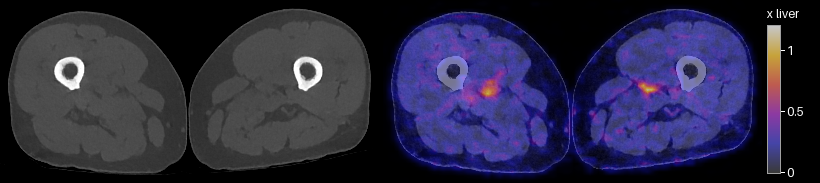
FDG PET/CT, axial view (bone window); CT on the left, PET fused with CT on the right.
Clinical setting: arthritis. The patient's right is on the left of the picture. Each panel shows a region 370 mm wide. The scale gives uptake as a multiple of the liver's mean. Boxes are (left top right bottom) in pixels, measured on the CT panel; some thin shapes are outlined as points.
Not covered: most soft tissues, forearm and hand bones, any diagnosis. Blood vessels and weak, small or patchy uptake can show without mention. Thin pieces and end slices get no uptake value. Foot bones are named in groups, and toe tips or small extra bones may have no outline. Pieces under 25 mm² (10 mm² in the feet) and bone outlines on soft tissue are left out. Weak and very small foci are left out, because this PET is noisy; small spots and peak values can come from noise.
Thighs.
[{"structure": "left femur", "location": "(293 54 323 91)", "uptake": "mean uptake 0.1 times the liver's"}, {"structure": "right femur", "location": "(53 55 85 90)", "uptake": "mean uptake 0.1 times the liver's"}]